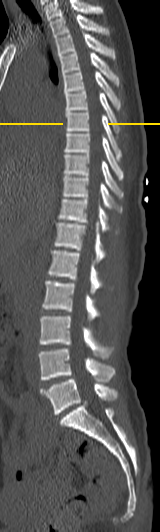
The yellow line on this side view shows where the following axial slice lies.
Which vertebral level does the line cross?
The line runs through the body of T7.
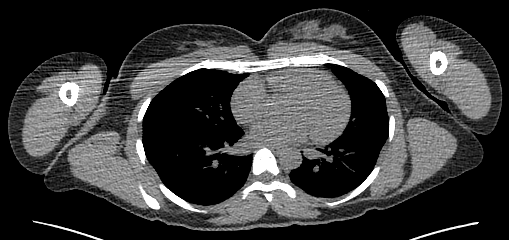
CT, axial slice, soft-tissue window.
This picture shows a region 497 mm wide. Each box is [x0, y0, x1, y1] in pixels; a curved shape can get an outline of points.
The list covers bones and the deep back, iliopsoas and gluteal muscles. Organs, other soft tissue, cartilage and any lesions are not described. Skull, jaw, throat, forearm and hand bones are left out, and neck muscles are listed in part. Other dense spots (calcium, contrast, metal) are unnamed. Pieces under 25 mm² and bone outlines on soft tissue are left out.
Part of T6: [266, 194, 271, 200]. T7 at [252, 149, 279, 174] and [244, 181, 293, 196]. The left rib 4 is at [315, 55, 344, 65]. Left rib 5: [375, 80, 387, 94]. Left rib 6: [389, 115, 394, 137]. Left rib 7: [329, 166, 379, 204]. Right rib 4 at [181, 60, 210, 74]. The right rib 5 is at [138, 98, 150, 119]. Right rib 6: [137, 140, 143, 162]. Right rib 7: [160, 185, 197, 210]. Sternum at [242, 58, 287, 71]. Left humerus at [430, 51, 447, 74]. Right humerus: [59, 82, 78, 105]. Right scapula: [142, 190, 158, 208]. Left paraspinal muscles: [274, 192, 305, 211]. Right paraspinal muscles at [231, 192, 265, 214].